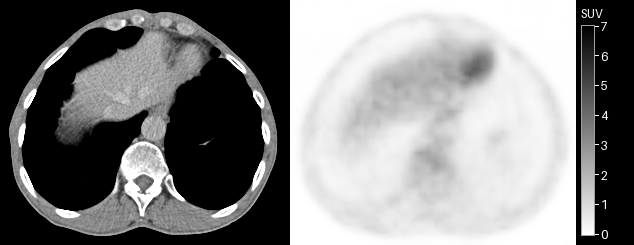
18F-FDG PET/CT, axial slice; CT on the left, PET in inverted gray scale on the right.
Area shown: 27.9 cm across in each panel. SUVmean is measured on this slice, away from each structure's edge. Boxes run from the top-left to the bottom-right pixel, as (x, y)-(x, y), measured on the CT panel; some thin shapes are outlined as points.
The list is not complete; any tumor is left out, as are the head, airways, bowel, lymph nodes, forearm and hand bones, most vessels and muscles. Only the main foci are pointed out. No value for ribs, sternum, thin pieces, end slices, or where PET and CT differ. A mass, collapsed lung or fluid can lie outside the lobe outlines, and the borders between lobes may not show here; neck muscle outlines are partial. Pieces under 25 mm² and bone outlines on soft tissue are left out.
Lower chest and upper abdomen.
[{"structure": "liver", "location": "(75, 32)-(177, 114)", "uptake": "SUVmean 2.0"}, {"structure": "left lower lobe", "location": "(166, 58)-(263, 208)", "uptake": "SUVmean 0.5, well below the liver"}, {"structure": "right lower lobe", "location": "(22, 38)-(146, 208)", "uptake": "SUVmean 0.5, well below the liver"}, {"structure": "right middle lobe", "location": "(81, 26)-(140, 45)"}, {"structure": "myocardium", "location": "(181, 46)-(200, 68)", "uptake": "peak SUV 4.3 in this picture"}, {"structure": "aorta", "location": "(141, 115)-(166, 139)", "uptake": "SUVmean 1.3, below the liver"}, {"structure": "inferior vena cava", "location": "(103, 100)-(132, 119)", "uptake": "SUVmean 1.4, below the liver"}, {"structure": "left deep back muscles", "location": "(147, 200)-(205, 227)", "uptake": "SUVmean 0.8"}, {"structure": "right deep back muscles", "location": "(86, 198)-(135, 227)", "uptake": "SUVmean 0.7"}, {"structure": "vertebrae (parts of two levels)", "location": "(121, 142)-(168, 191) and outline (126, 189) (131, 189) (143, 195) (151, 195) (152, 192) (156, 191) (158, 193) (149, 200) (141, 216) (138, 203) (131, 194) (127, 193)", "uptake": "SUVmean 2.0"}, {"structure": "right ribs", "location": "(46, 48)-(68, 67) and (24, 89)-(35, 107) and (19, 123)-(25, 145) and (21, 166)-(34, 194) and (56, 209)-(77, 216)"}, {"structure": "left ribs", "location": "(226, 55)-(245, 71) and (253, 91)-(263, 107) and (263, 122)-(269, 142) and (253, 162)-(265, 188) and (165, 175)-(185, 201) and (215, 203)-(235, 216)"}]